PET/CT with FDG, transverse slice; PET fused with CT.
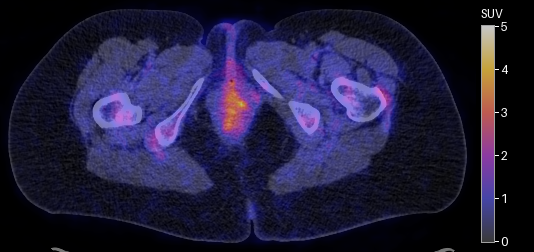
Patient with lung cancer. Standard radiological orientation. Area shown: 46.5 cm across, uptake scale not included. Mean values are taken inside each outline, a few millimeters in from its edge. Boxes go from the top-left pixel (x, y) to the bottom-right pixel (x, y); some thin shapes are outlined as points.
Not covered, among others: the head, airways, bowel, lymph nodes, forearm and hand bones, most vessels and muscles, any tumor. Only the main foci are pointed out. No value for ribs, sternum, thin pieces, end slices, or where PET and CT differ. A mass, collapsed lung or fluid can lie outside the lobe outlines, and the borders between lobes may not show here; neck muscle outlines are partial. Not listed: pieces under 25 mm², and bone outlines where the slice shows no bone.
The slice passes through the pelvis.
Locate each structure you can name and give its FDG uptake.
Anatomy and uptake:
Left gluteus maximus: (273, 126) to (386, 194); mean SUV 0.6
Right gluteus maximus: (89, 141) to (208, 190); mean SUV 0.6
Left iliopsoas muscle: (322, 54) to (348, 74); mean SUV 0.9
Left ischium: (284, 101) to (318, 134); mean SUV 1.3
Left ischiopubic ramus and ischium: outline (253, 69) (281, 95) (283, 98) (281, 102) (270, 96) (258, 84) (258, 81) (253, 77)
Right ischiopubic ramus and ischium: outline (199, 78) (203, 78) (200, 88) (180, 118) (174, 139) (168, 145) (159, 144) (156, 126) (181, 107); mean SUV 1.4
Left femur: (331, 77) to (385, 121); mean SUV 1.1
Right femur: (93, 92) to (141, 127); mean SUV 1.3